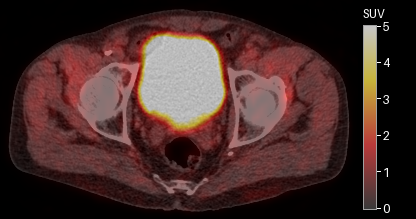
18F-FDG PET/CT, axial view; PET fused with CT.
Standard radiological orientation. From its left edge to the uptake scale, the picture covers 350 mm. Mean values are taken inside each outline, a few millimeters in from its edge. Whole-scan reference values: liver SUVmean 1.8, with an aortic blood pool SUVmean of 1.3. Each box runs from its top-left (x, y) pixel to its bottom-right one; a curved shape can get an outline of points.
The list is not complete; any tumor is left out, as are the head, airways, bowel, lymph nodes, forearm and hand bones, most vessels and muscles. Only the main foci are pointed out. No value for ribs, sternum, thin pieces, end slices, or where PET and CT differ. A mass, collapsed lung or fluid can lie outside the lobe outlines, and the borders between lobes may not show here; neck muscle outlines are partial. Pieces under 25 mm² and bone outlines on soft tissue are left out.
The slice passes through the pelvis.
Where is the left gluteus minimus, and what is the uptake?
Outline (305, 74) (312, 77) (309, 101) (289, 129) (277, 132) (280, 120) (287, 115) (296, 99) (300, 77); mean SUV 0.6.
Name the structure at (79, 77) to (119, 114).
Right femur, mean SUV 0.4.
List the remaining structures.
Right iliac bone and acetabulum: (80, 62) to (137, 144); mean SUV 0.6
Right external iliac or femoral vein: (113, 48) to (124, 59)
Left femur: (250, 90) to (273, 115)
Left external iliac or femoral artery: (247, 48) to (256, 58)
Right iliopsoas muscle: (62, 47) to (104, 67); mean SUV 1.0
Right gluteus medius: (23, 83) to (64, 138); mean SUV 0.8
Left iliac bone and acetabulum: (227, 69) to (285, 149); mean SUV 0.5
Left iliopsoas muscle: (250, 48) to (301, 75); mean SUV 1.0
Sacrum: (163, 179) to (207, 194)
Bladder: (138, 33) to (224, 122); peak above the display maximum of SUV 5
Left gluteus maximus: (207, 137) to (329, 192); mean SUV 0.6
Right gluteus maximus: (31, 136) to (155, 192); mean SUV 0.6
Right gluteus minimus: outline (54, 83) (61, 98) (84, 120) (87, 127) (85, 130) (74, 127) (54, 109) (51, 104); mean SUV 0.8
Right external iliac or femoral artery: (103, 45) to (112, 55)
Left external iliac or femoral vein: (236, 54) to (247, 67)
Left gluteus medius: (290, 80) to (333, 141); mean SUV 0.7